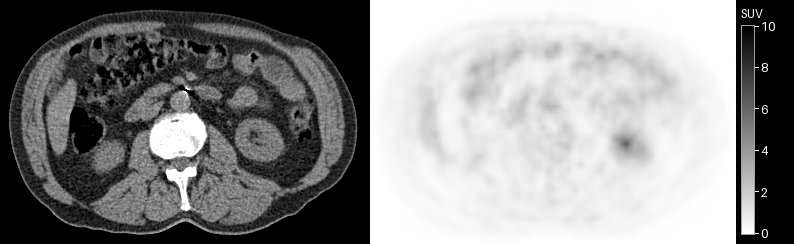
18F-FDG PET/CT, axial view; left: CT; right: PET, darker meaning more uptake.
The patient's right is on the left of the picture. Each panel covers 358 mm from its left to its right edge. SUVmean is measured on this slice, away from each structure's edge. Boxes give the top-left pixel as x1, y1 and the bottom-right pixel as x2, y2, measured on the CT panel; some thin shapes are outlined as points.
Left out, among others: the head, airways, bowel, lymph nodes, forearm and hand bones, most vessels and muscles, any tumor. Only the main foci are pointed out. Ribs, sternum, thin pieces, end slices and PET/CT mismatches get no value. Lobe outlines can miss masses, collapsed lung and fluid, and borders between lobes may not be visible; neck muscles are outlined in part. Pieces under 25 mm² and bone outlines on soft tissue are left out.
Abdomen.
Left kidney x1=234 y1=118 x2=283 y2=160: SUVmean 2.3. Right kidney at x1=94 y1=141 x2=124 y2=169. The liver is at x1=47 y1=79 x2=76 y2=154, SUVmean 1.6. The aorta is at x1=170 y1=92 x2=189 y2=111, SUVmean 2.1. Inferior vena cava: x1=141 y1=104 x2=160 y2=118. Left deep back muscles, x1=191 y1=173 x2=266 y2=219, SUVmean 0.7. Right deep back muscles, x1=101 y1=183 x2=178 y2=220, SUVmean 0.7. Left psoas x1=210 y1=129 x2=235 y2=163: SUVmean 0.7. Right psoas, x1=130 y1=133 x2=150 y2=171, SUVmean 0.8. The vertebra is at x1=150 y1=115 x2=202 y2=158 and x1=167 y1=169 x2=195 y2=209, SUVmean 1.3.
On PET there is increased uptake at x1=249 y1=138 x2=261 y2=149, in or next to the left kidney (peak SUV 6.3 in this picture).